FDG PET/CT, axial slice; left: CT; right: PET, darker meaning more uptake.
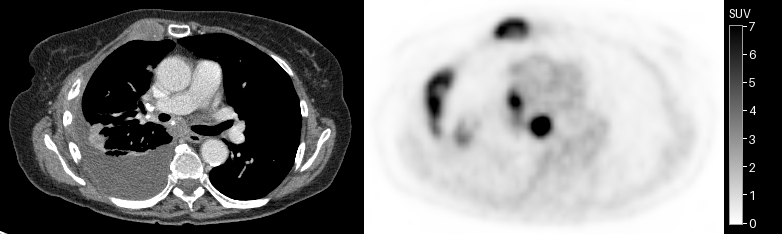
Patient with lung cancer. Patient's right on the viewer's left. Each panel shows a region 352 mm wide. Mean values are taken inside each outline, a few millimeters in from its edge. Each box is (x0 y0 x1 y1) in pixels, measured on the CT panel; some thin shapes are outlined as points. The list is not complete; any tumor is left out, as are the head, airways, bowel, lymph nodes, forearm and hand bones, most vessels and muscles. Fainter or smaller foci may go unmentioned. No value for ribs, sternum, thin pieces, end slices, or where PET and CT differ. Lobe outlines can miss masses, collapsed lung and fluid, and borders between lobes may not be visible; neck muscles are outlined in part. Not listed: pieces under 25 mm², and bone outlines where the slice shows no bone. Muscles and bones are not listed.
Chest.
The lower lobe of the left lung is at (209 133 299 200), mean SUV 0.7. The upper lobe of the left lung is at (179 34 301 135), mean SUV 0.4. The upper lobe of the right lung is at (82 40 174 146), mean SUV 0.7. Aorta (157 56 190 90) and (200 139 228 166): mean SUV 1.8. Pulmonary artery (155 59 222 113) and (232 127 244 143): mean SUV 1.9.
Focal uptake in the chest, near the midline, next to the pulmonary artery, at (162 114 188 138): peak above the display maximum of SUV 7. Increased uptake in the chest, right of the midline, next to the upper lobe of the right lung covers (61 70 88 133) (peak above the display maximum of SUV 7). A focus of increased uptake lies in the chest, right of the midline, next to the upper lobe of the right lung and the pulmonary artery, at (143 89 158 123); peak above the display maximum of SUV 7. There is a focus of increased uptake in the chest, right of the midline, next to the upper lobe of the right lung (peak above the display maximum of SUV 7), at (130 18 164 38). There is a focus of increased uptake in the chest, right of the midline (SUV up to 3.9 here), at (94 134 102 142).